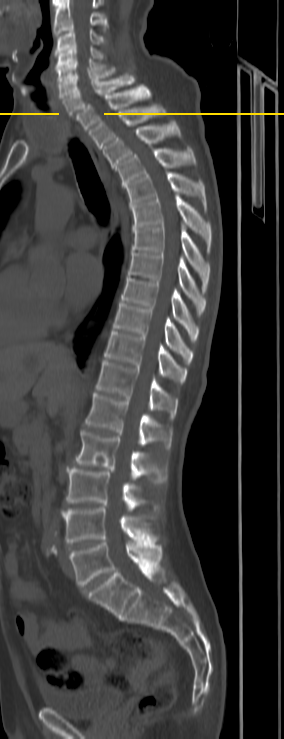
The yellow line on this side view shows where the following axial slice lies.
The line runs through the body of T1.
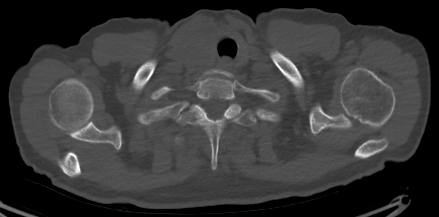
CT, axial slice, bone window.
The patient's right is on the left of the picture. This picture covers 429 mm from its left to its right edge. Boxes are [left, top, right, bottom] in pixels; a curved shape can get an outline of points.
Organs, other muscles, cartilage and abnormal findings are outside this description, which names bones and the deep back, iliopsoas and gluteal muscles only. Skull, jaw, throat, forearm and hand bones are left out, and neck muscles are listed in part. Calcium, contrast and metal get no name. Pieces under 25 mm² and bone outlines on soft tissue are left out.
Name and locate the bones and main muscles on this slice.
[{"structure": "part of C7", "location": "[205, 69, 231, 77]"}, {"structure": "T1", "location": "[197, 79, 234, 99] and [224, 110, 237, 118]"}, {"structure": "part of T2", "location": "outline 193,105 202,108 210,120 223,119 215,168 211,167 211,143 206,131 198,124 181,125 176,121 and [228, 105, 256, 126]"}, {"structure": "left rib 1", "location": "[236, 82, 279, 101]"}, {"structure": "left rib 2", "location": "[253, 109, 278, 121]"}, {"structure": "right rib 1", "location": "[151, 87, 171, 99]"}, {"structure": "right rib 2", "location": "[139, 101, 189, 124]"}, {"structure": "left clavicle", "location": "[270, 50, 303, 91]"}, {"structure": "right clavicle", "location": "[133, 60, 154, 93]"}, {"structure": "left humerus", "location": "[340, 68, 395, 127]"}, {"structure": "right humerus", "location": "[48, 78, 94, 133]"}, {"structure": "left scapula", "location": "[309, 104, 354, 134] and [355, 138, 387, 158]"}, {"structure": "right scapula", "location": "[69, 120, 121, 148] and [57, 152, 80, 176]"}, {"structure": "left paraspinal muscles", "location": "[221, 125, 251, 163]"}, {"structure": "right paraspinal muscles", "location": "[178, 127, 208, 166]"}]